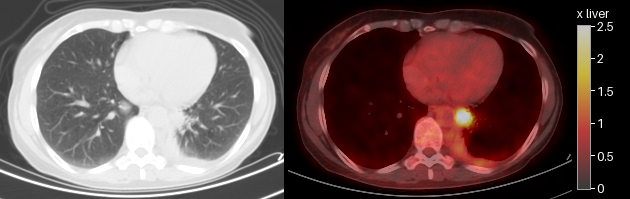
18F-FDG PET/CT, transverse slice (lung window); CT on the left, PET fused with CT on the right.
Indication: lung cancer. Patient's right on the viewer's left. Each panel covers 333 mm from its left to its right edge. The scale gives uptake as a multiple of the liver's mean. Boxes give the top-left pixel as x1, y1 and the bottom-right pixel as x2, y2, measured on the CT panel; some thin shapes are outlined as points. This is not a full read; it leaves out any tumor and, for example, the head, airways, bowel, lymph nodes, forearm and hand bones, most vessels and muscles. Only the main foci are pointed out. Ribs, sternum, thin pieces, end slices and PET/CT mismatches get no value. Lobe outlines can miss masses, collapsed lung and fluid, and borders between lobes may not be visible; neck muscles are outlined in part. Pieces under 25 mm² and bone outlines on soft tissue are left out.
Chest.
[{"structure": "left lower lobe", "location": "x1=176 y1=74 x2=253 y2=157", "uptake": "mean uptake 0.3 times the liver's"}, {"structure": "right lower lobe", "location": "x1=36 y1=76 x2=138 y2=168", "uptake": "mean uptake 0.3 times the liver's"}, {"structure": "right middle lobe", "location": "x1=40 y1=28 x2=129 y2=85", "uptake": "mean uptake 0.2 times the liver's"}, {"structure": "left upper lobe", "location": "x1=198 y1=31 x2=249 y2=87", "uptake": "mean uptake 0.2 times the liver's"}, {"structure": "myocardium", "location": "outline 192,37 204,38 211,44 215,52 214,70 207,84 196,96 177,102 172,98 190,92 205,75 209,65 207,48 200,42 192,42 170,66 155,77 153,72 176,47"}, {"structure": "left atrium", "location": "x1=136 y1=80 x2=171 y2=100", "uptake": "mean uptake 0.8 times the liver's"}, {"structure": "right atrium", "location": "x1=113 y1=51 x2=151 y2=94", "uptake": "mean uptake 0.8 times the liver's"}, {"structure": "left ventricle", "location": "x1=156 y1=42 x2=208 y2=97", "uptake": "mean uptake 0.8 times the liver's"}, {"structure": "right ventricle", "location": "x1=134 y1=34 x2=188 y2=72", "uptake": "mean uptake 0.7 times the liver's"}, {"structure": "aorta", "location": "x1=148 y1=106 x2=166 y2=127", "uptake": "mean uptake 0.8 times the liver's"}, {"structure": "left deep back muscles", "location": "x1=146 y1=166 x2=179 y2=179", "uptake": "mean uptake 0.5 times the liver's"}, {"structure": "right deep back muscles", "location": "x1=106 y1=165 x2=138 y2=180", "uptake": "mean uptake 0.5 times the liver's"}, {"structure": "sternum", "location": "x1=137 y1=27 x2=143 y2=29"}, {"structure": "vertebrae (parts of two levels)", "location": "x1=117 y1=119 x2=164 y2=168 and x1=140 y1=169 x2=143 y2=178", "uptake": "mean uptake 1.0 times the liver's"}, {"structure": "right ribs", "location": "x1=61 y1=26 x2=80 y2=39 and x1=31 y1=65 x2=40 y2=88 and x1=31 y1=108 x2=38 y2=133 and x1=48 y1=149 x2=74 y2=172 and x1=91 y1=164 x2=111 y2=172"}, {"structure": "left ribs", "location": "x1=233 y1=41 x2=247 y2=56 and x1=254 y1=79 x2=259 y2=101 and x1=229 y1=125 x2=249 y2=156 and x1=177 y1=165 x2=201 y2=172"}]
A focus of increased uptake lies in the chest, left of the midline, next to the left lower lobe and the aorta, at x1=168 y1=108 x2=185 y2=126; peak over 2.5 x liver, where the scale ends.